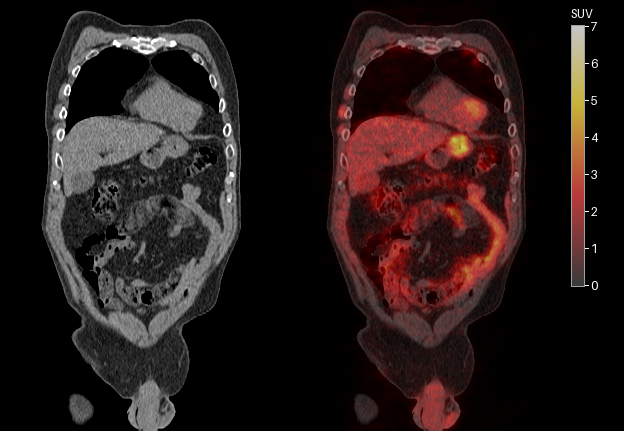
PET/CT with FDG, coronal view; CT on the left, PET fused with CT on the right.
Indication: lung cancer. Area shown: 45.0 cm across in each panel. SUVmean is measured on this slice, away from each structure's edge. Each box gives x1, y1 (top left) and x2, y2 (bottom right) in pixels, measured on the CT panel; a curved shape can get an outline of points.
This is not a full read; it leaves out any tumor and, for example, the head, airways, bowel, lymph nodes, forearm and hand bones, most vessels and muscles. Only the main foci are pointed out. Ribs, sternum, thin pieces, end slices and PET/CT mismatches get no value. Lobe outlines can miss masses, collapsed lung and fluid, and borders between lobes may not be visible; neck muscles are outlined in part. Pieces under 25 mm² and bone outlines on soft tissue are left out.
The plane lies in the front part of the trunk.
[{"structure": "gallbladder", "location": "x1=71 y1=171 x2=93 y2=192", "uptake": "SUVmean 2.0, similar to the liver"}, {"structure": "liver", "location": "x1=61 y1=116 x2=164 y2=196", "uptake": "SUVmean 1.9"}, {"structure": "right middle lobe", "location": "x1=66 y1=86 x2=127 y2=132", "uptake": "SUVmean 0.4, well below the liver"}, {"structure": "left upper lobe", "location": "x1=151 y1=51 x2=217 y2=110", "uptake": "SUVmean 0.5, well below the liver"}, {"structure": "right upper lobe", "location": "x1=71 y1=49 x2=148 y2=89", "uptake": "SUVmean 0.4, well below the liver"}, {"structure": "stomach", "location": "x1=139 y1=137 x2=187 y2=168", "uptake": "SUVmean 2.7; within 1 cm of its outline or inside it: peak SUV 5.7 in this picture"}, {"structure": "myocardium", "location": "x1=178 y1=97 x2=201 y2=119", "uptake": "SUVmean 3.4, above the liver"}, {"structure": "right ventricle", "location": "x1=134 y1=79 x2=194 y2=130", "uptake": "SUVmean 1.4, below the liver"}, {"structure": "sternum", "location": "x1=136 y1=37 x2=155 y2=53"}, {"structure": "right ribs", "location": "x1=86 y1=49 x2=97 y2=59 and x1=73 y1=66 x2=79 y2=76 and x1=64 y1=84 x2=70 y2=95 and x1=59 y1=107 x2=66 y2=117 and x1=57 y1=129 x2=63 y2=140 and x1=56 y1=152 x2=61 y2=166 and x1=53 y1=180 x2=55 y2=183"}, {"structure": "left ribs", "location": "x1=172 y1=41 x2=175 y2=46 and x1=192 y1=54 x2=202 y2=63 and x1=209 y1=75 x2=215 y2=87 and x1=219 y1=99 x2=224 y2=111 and x1=223 y1=124 x2=229 y2=136 and x1=226 y1=144 x2=234 y2=156 and x1=230 y1=172 x2=232 y2=175"}]